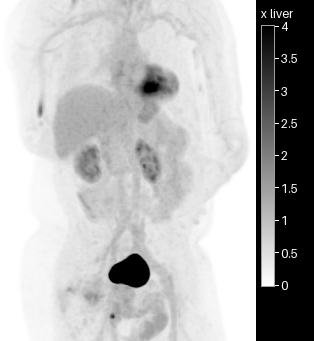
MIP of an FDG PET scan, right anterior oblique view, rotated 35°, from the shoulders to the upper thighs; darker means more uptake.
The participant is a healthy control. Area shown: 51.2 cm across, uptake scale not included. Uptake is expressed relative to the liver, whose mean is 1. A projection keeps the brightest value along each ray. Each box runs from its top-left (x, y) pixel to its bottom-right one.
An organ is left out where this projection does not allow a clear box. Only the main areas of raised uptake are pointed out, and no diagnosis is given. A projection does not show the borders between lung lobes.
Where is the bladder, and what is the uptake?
At (106, 252) to (151, 288); peak above the display maximum of 4 x liver.
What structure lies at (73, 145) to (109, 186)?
Right kidney, up to 2.3 x liver.
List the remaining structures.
Liver: (52, 85) to (154, 169); around 1.2 on the scale as projected
Heart: (110, 60) to (180, 111); peak above the display maximum of 4 x liver
Left kidney: (132, 136) to (167, 185); up to 2.7 x liver
Further increased uptake at (109, 313) to (115, 319) (up to 3.3 x liver) lies outside the named organs, though on this projection it may overlap them.